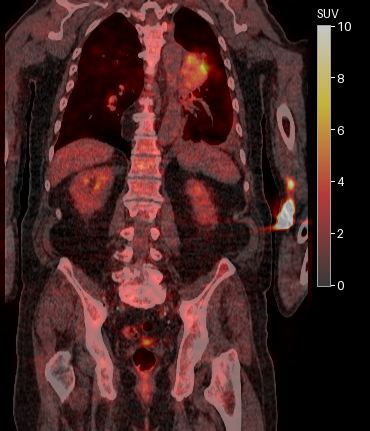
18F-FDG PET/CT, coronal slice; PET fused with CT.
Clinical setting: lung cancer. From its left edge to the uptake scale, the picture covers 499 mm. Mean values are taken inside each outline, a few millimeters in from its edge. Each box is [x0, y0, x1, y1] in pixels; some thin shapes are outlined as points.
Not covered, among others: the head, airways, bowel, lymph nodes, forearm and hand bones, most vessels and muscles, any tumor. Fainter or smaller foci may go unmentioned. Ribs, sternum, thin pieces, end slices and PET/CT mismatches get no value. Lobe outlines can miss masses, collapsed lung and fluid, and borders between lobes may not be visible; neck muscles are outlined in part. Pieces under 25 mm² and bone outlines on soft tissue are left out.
The plane lies in the back part of the trunk.
Outlined structures:
Left kidney: [185, 178, 213, 222]; SUVmean 2.9, above the liver
Right kidney: [69, 165, 118, 213]; SUVmean 2.8, above the liver
Liver: [49, 139, 114, 186]; SUVmean 2.2
Left lower lobe: [182, 79, 231, 143]; SUVmean 1.0, below the liver
Right lower lobe: [54, 66, 142, 156]; SUVmean 0.8 outside the focus, well below the liver
Left upper lobe: [173, 9, 225, 81]; SUVmean 0.7, well below the liver
Right upper lobe: [76, 13, 140, 85]; SUVmean 1.0, below the liver
Spleen: [176, 144, 239, 183]; SUVmean 1.7, below the liver
Aorta: [157, 43, 181, 145]; SUVmean 1.5, below the liver
Left deep back muscles: [155, 0, 170, 3]
Right deep back muscles: [124, 0, 143, 8]; SUVmean 1.1
Left gluteus medius: [224, 275, 248, 342]; SUVmean 1.1
Right gluteus medius: [37, 272, 70, 357]; SUVmean 1.1
Left gluteus minimus: [206, 287, 226, 346]; SUVmean 1.0
Right gluteus minimus: [74, 300, 82, 344]
Left psoas: [160, 199, 178, 254]; SUVmean 1.3
Left iliacus: [185, 268, 215, 297]; SUVmean 1.0
Right psoas: [110, 191, 123, 233]; SUVmean 1.1
Right iliacus: [77, 272, 98, 295]; SUVmean 1.0
Left ilium, acetabulum and ischium: outline 223,257 234,266 234,273 220,280 207,300 204,320 207,342 199,359 193,365 193,381 190,393 187,396 183,396 181,400 176,400 172,396 171,390 175,383 178,352 183,338 183,328 185,327 180,316 179,307 182,302 191,300 205,288 212,280 216,273 218,262; SUVmean 2.2
Right ilium and ischium: outline 61,257 65,257 68,260 81,288 86,290 94,300 98,300 105,311 105,318 100,324 99,333 107,350 107,355 111,360 111,387 115,392 114,398 107,398 100,393 96,371 94,370 96,364 85,344 82,300 77,290 57,267; SUVmean 2.2
Sacrum: [119, 287, 164, 308]; SUVmean 2.6
Left femur: [204, 349, 240, 430]; SUVmean 1.6
Right femur: [44, 352, 74, 400]; SUVmean 0.9
Left humerus: [277, 105, 293, 149]; SUVmean 1.1
Right humerus: [2, 139, 7, 164]
Left scapula: outline 218,0 229,0 228,5 234,13 235,23 245,24 246,26 243,31 236,33 232,13 221,1; SUVmean 1.4
Right scapula: outline 56,0 67,0 71,4 84,4 88,0 98,0 106,5 100,10 98,8 85,10 81,6 76,8 63,22 61,38 52,40 48,36 49,32 51,30 52,32 57,32 60,29 63,17 67,14 65,7 57,3; SUVmean 1.4
Vertebrae (parts of 16 levels): [141, 0, 159, 10] and [155, 6, 167, 18] and [129, 9, 144, 20] and [143, 26, 164, 42] and [145, 43, 162, 55] and [140, 54, 158, 70] and [146, 71, 152, 72] and [144, 97, 149, 102] and [140, 101, 151, 106] and [135, 111, 152, 115] and [135, 118, 154, 134] and [131, 137, 158, 155] and [129, 157, 159, 175] and [122, 180, 162, 200] and [124, 202, 159, 220] and [120, 227, 132, 239] and [151, 229, 158, 239] and [113, 245, 131, 259] and [150, 247, 160, 259] and [147, 264, 151, 265] and [112, 268, 161, 289]; SUVmean 2.9
Right ribs: [119, 9, 128, 16] and [86, 21, 98, 35] and [136, 24, 141, 33] and [73, 47, 79, 59] and [69, 64, 76, 74] and [66, 81, 72, 91] and [60, 97, 66, 110] and [55, 122, 59, 132] and [49, 146, 53, 160] and [45, 180, 48, 188] and [56, 208, 60, 216]
Left ribs: [168, 4, 174, 12] and [199, 11, 212, 23] and [163, 22, 165, 31] and [219, 37, 224, 50] and [224, 60, 229, 68] and [228, 77, 233, 89] and [232, 99, 237, 111] and [236, 124, 240, 136] and [240, 150, 243, 162] and [244, 182, 248, 190]
On PET there is increased uptake at [196, 186, 199, 190], in or next to the left kidney (peak SUV 4.7 in this picture). On PET there is increased uptake at [83, 178, 87, 183] and [93, 174, 105, 190], in or next to the right kidney (brightest of these: peak SUV 6.1 in this picture).
Focal uptake at the level of the abdomen, 23 cm left of the midline, at [271, 199, 294, 229]: peak above SUV 10, the top of the scale. There is a focus of increased uptake at the level of the abdomen, 23 cm left of the midline (peak above SUV 10, the top of the scale), at [286, 178, 293, 190]. An area of increased uptake lies in the chest, left of the midline, next to the left upper lobe, covering [181, 52, 212, 89]; peak SUV 8.3 in this picture. Focal uptake in the right lower lobe, at [107, 96, 112, 106]: peak SUV 4.9 in this picture. A focus of increased uptake lies in the chest, left of the midline, next to a left rib, at [166, 24, 170, 29]; peak SUV 3.9 in this picture. A focus of increased uptake lies in the chest, left of the midline, next to the left lower lobe, at [182, 94, 193, 102]; peak SUV 3.8 in this picture.
There is also increased uptake at [142, 373, 145, 376] (peak SUV 4.3 in this picture), outside the named organs. Uptake is also increased at [142, 339, 151, 346] (peak SUV 6.4 in this picture).